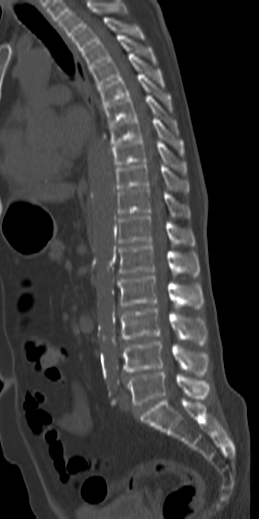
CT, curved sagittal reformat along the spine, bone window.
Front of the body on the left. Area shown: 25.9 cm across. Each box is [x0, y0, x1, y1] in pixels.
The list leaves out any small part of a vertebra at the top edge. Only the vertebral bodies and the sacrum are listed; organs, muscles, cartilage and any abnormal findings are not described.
[{"structure": "T1", "location": "[48, 0, 65, 18] (cut by the top edge)"}, {"structure": "T2", "location": "[62, 15, 79, 31]"}, {"structure": "T3", "location": "[74, 28, 94, 47]"}, {"structure": "T4", "location": "[84, 44, 107, 64]"}, {"structure": "T5", "location": "[91, 62, 116, 82]"}, {"structure": "T6", "location": "[101, 81, 127, 101]"}, {"structure": "T7", "location": "[106, 102, 135, 122]"}, {"structure": "T8", "location": "[111, 120, 139, 143]"}, {"structure": "T9", "location": "[113, 142, 144, 164]"}, {"structure": "T10", "location": "[116, 165, 147, 188]"}, {"structure": "T11", "location": "[117, 190, 150, 212]"}, {"structure": "T12", "location": "[119, 219, 150, 242]"}, {"structure": "L1", "location": "[120, 246, 152, 272]"}, {"structure": "L2", "location": "[119, 276, 155, 305]"}, {"structure": "L3", "location": "[121, 309, 158, 338]"}, {"structure": "L4", "location": "[124, 342, 161, 371]"}, {"structure": "L5", "location": "[129, 372, 164, 403]"}, {"structure": "sacrum and coccyx", "location": "[140, 399, 236, 509]"}]